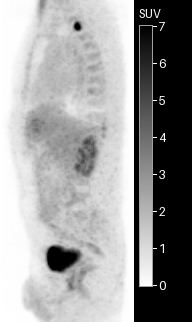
MIP of an FDG PET scan, lateral view, front of the body on the left, shoulders to thighs, in inverted gray scale.
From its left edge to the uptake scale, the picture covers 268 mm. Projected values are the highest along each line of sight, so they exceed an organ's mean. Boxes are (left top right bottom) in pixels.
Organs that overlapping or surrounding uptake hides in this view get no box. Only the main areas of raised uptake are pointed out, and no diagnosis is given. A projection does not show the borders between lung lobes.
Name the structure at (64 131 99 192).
Kidney region, SUV up to 5.3 here.
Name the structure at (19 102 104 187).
Liver, around SUV 2.5 as projected.
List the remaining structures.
Bladder: (43 245 83 276); peak above the display maximum of SUV 7
A focus of increased uptake lies at the level of the chest, at (72 20 83 31); peak above the display maximum of SUV 7. A focus of increased uptake lies at the level of the lower neck, at (39 0 45 9); SUV up to 3.4 here.